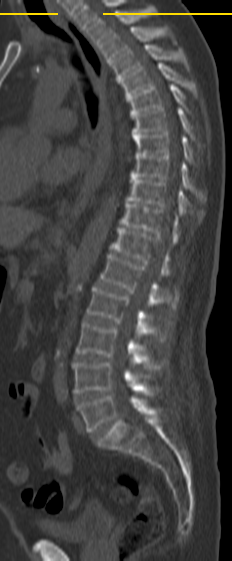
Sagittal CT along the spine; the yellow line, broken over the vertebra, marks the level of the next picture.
The slice is at T1.
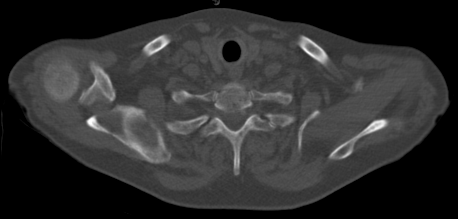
Transverse CT slice, bone window.
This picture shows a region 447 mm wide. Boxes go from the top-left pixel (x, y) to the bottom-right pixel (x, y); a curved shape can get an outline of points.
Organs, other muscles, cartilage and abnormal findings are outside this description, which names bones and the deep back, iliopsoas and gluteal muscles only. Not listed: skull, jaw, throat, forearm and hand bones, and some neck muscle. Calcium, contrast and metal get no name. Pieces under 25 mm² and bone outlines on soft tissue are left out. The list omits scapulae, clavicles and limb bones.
Part of C7: (223, 83) to (243, 88). The T1 vertebra is at (214, 91) to (251, 111). Part of T2 at outline (254, 114) (271, 123) (273, 130) (249, 130) (243, 136) (239, 145) (239, 173) (234, 174) (232, 143) (222, 133) (200, 136) (200, 129) (216, 117) (226, 128) (237, 131). Left 1st rib: (253, 91) to (292, 103). Left 2nd rib: (266, 114) to (293, 126). The right 1st rib is at (173, 90) to (195, 103) and (200, 92) to (215, 99). The right 2nd rib is at (167, 112) to (210, 134). Left deep back muscles at (243, 132) to (273, 168). Right deep back muscles: (196, 135) to (230, 170).